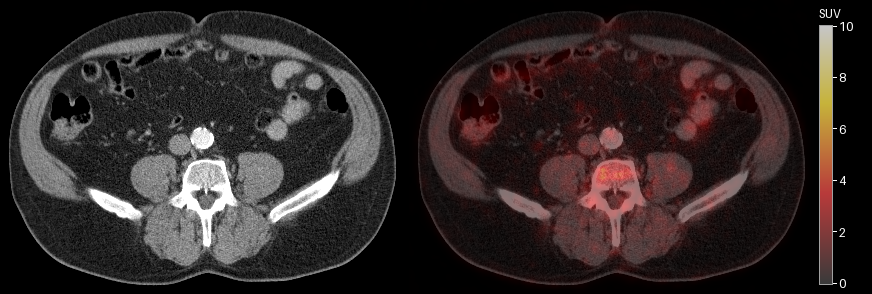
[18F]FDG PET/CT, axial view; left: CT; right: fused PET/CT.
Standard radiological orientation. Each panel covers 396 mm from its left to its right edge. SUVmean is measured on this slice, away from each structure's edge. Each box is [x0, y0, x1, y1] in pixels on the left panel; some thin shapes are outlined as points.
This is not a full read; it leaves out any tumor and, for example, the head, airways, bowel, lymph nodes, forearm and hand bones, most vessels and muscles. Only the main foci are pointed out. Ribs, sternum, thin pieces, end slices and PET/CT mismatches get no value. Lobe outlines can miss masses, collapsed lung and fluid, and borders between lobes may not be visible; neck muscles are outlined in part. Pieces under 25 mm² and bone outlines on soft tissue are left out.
Lower abdomen, at the iliac crests.
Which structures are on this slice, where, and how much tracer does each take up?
Structures:
Aorta: [190, 128, 213, 147]; SUVmean 1.7
Inferior vena cava: [169, 134, 189, 153]; SUVmean 1.4
Left deep back muscles: [215, 211, 266, 261]; SUVmean 0.9
Right deep back muscles: [147, 209, 200, 261]; SUVmean 0.9
Left psoas: [238, 153, 280, 196]; SUVmean 1.2
Right psoas: [132, 156, 176, 198]; SUVmean 1.1
Left ilium: outline 337,169 336,181 328,192 274,222 267,218 275,206; SUVmean 1.0
Right ilium: [87, 188, 142, 219]; SUVmean 0.8
Vertebra: outline 198,160 223,162 229,192 236,200 236,204 226,202 211,214 208,245 203,242 200,214 187,207 186,202 182,207 170,202 183,188 187,166; SUVmean 3.0